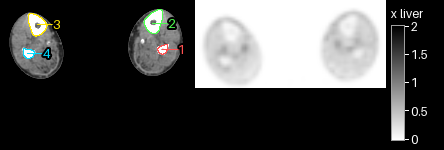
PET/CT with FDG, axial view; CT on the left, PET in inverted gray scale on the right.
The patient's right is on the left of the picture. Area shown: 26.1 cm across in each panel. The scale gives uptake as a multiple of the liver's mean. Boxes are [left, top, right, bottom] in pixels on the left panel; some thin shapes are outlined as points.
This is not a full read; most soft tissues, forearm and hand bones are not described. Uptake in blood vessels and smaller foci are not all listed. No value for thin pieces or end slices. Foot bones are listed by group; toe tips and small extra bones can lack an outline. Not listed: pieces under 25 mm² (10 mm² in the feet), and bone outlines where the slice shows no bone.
The slice passes through the lower legs.
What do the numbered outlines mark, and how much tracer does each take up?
1: left fibula
2: left tibia, mean uptake 0.2 times the liver's
3: right tibia, mean uptake 0.2 times the liver's
4: right fibula